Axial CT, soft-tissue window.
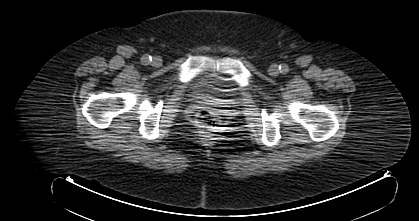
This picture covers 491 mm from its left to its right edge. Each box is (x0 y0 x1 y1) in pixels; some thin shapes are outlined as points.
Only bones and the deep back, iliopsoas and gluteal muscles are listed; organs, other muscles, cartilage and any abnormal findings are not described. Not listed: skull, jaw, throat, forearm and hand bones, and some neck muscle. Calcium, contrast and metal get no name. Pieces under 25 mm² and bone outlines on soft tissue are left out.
Pelvis.
Labeled structures:
- Left ischium: (261 109 280 145)
- Left pubic bone: (217 59 249 85)
- Right ischium: (139 101 162 139)
- Right pubic bone: (179 57 211 81)
- Left femur: (288 102 338 140)
- Right femur: (82 92 136 127)
- Left gluteus maximus: (228 146 327 177)
- Right gluteus maximus: (83 129 186 172)
- Left iliopsoas: (288 77 313 99)
- Right iliopsoas: (115 65 138 84)